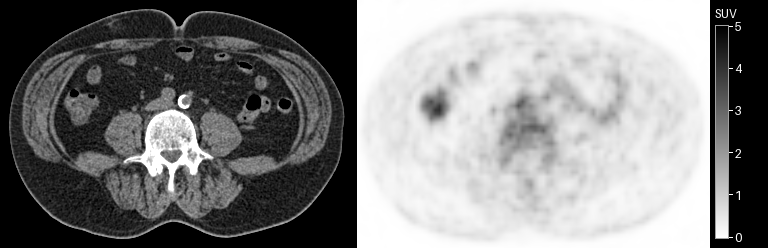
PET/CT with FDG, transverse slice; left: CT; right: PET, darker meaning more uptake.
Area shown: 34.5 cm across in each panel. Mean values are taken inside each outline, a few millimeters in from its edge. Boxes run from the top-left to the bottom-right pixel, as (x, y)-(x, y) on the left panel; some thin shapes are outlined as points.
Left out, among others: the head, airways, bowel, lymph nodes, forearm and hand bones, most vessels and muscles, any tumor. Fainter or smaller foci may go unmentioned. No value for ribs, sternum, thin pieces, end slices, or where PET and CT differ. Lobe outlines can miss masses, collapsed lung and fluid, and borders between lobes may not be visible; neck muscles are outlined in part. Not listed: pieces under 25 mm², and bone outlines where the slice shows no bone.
Abdominal level.
| Structure | Location | Uptake |
|---|---|---|
| left common iliac artery | (178, 94)-(192, 108) | - |
| right common iliac artery | (161, 88)-(174, 101) | - |
| left common iliac vein | (161, 102)-(174, 108) | - |
| right common iliac vein | (147, 100)-(161, 110) | - |
| left deep back muscles | (179, 166)-(237, 215) | SUVmean 0.7 |
| right deep back muscles | (107, 168)-(166, 215) | SUVmean 0.7 |
| left psoas | (201, 112)-(238, 153) | SUVmean 0.7 |
| right psoas | (109, 112)-(141, 153) | SUVmean 0.6 |
| vertebra | outline (166, 111) (186, 115) (194, 128) (198, 148) (212, 157) (202, 159) (195, 173) (185, 162) (176, 165) (172, 190) (169, 188) (170, 171) (163, 162) (155, 165) (154, 174) (150, 174) (143, 162) (124, 162) (146, 151) (149, 123) (155, 115) | SUVmean 2.1 |